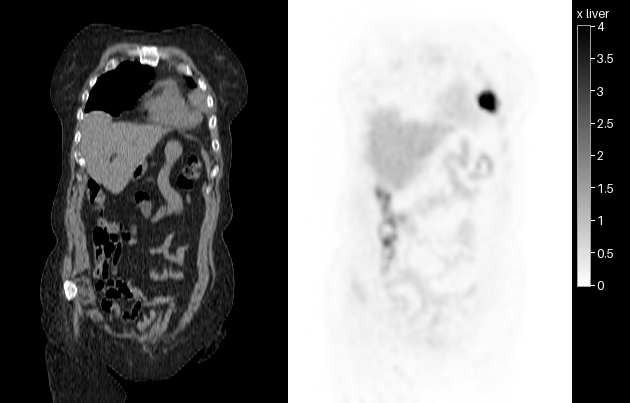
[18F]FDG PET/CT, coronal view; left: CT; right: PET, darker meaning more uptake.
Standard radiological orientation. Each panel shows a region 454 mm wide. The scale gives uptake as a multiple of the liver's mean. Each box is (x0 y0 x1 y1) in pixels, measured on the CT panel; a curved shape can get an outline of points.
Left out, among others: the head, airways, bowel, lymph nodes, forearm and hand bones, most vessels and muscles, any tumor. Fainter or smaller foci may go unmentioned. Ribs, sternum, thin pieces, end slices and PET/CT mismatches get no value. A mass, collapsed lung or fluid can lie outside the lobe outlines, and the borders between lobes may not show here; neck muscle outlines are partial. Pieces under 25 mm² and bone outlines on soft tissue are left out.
The plane lies in the front part of the trunk.
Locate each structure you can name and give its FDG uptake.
The liver is at (81 112 165 193), here 0.9 times the whole liver's mean. Right middle lobe (86 78 129 115) and (132 87 145 99): mean uptake 0.2 times the liver's. Left upper lobe: (188 78 194 86). Right upper lobe, (106 62 153 86), mean uptake 0.2 times the liver's. The stomach is at (129 159 147 180). Myocardium: (189 112 199 124). Right ventricle (145 81 192 127): mean uptake 0.6 times the liver's. Right ilium: (64 281 76 299). Sternum: (138 47 159 65). The right ribs are at (105 59 112 71) and (90 78 96 86) and (83 94 88 99) and (78 109 82 118) and (75 131 80 143) and (75 153 81 161). Left ribs at (199 81 205 90) and (208 97 212 105) and (209 116 215 127) and (212 141 218 149).
There is a focus of increased uptake in the chest, left of the midline, next to a left rib (peak above 4 times the liver's mean, the top of the scale), at (189 91 208 111).
Further areas of uptake in the abdomen or pelvis: (96 241 101 246); peak uptake 2.4 times the liver's mean.